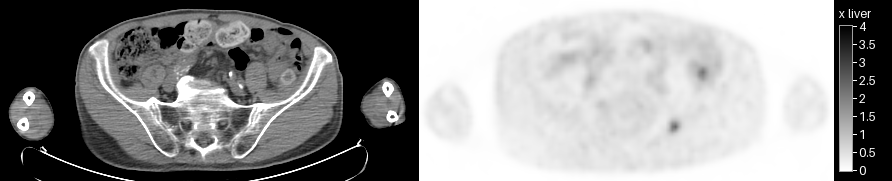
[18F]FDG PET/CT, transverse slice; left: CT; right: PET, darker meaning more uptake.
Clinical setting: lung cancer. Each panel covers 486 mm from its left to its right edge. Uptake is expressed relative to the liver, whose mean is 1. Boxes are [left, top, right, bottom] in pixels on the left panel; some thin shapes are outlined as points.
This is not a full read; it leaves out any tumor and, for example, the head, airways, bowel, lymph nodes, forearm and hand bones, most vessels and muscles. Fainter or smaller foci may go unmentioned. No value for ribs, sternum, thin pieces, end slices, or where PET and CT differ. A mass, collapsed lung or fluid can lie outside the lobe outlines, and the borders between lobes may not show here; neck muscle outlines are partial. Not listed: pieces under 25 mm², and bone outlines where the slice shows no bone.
The slice passes through the pelvis.
Left iliac artery at [238, 78, 243, 87]. Right iliac artery: [169, 60, 192, 73]. The left iliac vein is at [228, 79, 242, 94]. Right iliac vein at [163, 75, 175, 91]. Left deep back muscles: [209, 152, 229, 162]. Right deep back muscles [178, 149, 199, 162]: mean uptake 0.4 times the liver's. Left gluteus maximus, [250, 133, 307, 160], mean uptake 0.4 times the liver's. The right gluteus maximus is at [113, 133, 158, 161], mean uptake 0.4 times the liver's. Left gluteus medius outline 328,76 334,80 335,93 324,121 313,128 295,128 271,138 264,137 277,119 309,100: mean uptake 0.3 times the liver's. Right gluteus medius, [80, 79, 144, 138], mean uptake 0.3 times the liver's. Right gluteus minimus: [89, 63, 103, 92]. Left iliopsoas, [245, 63, 303, 101], mean uptake 0.3 times the liver's. The right iliopsoas is at [111, 65, 164, 100], mean uptake 0.4 times the liver's. Left ilium outline 318,47 323,48 331,56 331,60 323,66 313,87 269,123 247,154 234,157 234,144 251,123 257,104 273,104 292,96 306,80 315,49: mean uptake 0.6 times the liver's. Right ilium, outline 101,40 107,42 108,72 119,92 134,101 154,99 153,110 157,119 172,139 170,142 175,153 173,156 161,152 138,118 101,84 96,61 89,52 90,47, mean uptake 0.5 times the liver's. The sacrum is at [154, 85, 256, 157], mean uptake 0.5 times the liver's.